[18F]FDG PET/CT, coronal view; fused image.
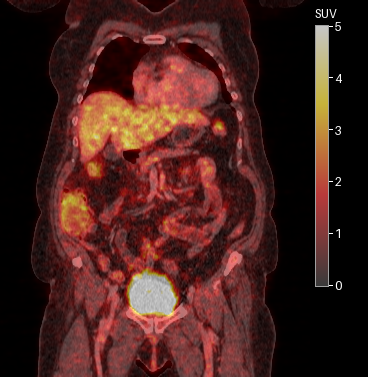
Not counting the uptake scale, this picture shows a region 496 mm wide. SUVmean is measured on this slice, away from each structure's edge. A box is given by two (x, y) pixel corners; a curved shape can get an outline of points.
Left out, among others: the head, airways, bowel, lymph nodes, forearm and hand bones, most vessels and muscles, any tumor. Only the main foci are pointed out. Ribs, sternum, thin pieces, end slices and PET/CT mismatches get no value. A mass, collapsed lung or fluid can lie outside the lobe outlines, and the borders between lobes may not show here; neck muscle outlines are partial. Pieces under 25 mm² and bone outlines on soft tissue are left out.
The plane lies in the front part of the trunk.
| Structure | Location | Uptake |
|---|---|---|
| bladder | (129, 281)-(174, 316) | peak above the display maximum of SUV 5 |
| gallbladder | (104, 144)-(119, 160) | mean SUV 0.8 |
| liver | (77, 92)-(208, 162) | mean SUV 2.7 |
| middle lobe of the right lung | (85, 66)-(133, 98) | mean SUV 0.4 |
| upper lobe of the left lung | outline (181, 43) (199, 47) (210, 56) (220, 71) (221, 78) (225, 84) (225, 91) (230, 98) (229, 102) (226, 102) (221, 81) (214, 71) (182, 52) (179, 48) | mean SUV 0.6 |
| upper lobe of the right lung | (96, 38)-(147, 67) | mean SUV 0.5 |
| pancreas | outline (164, 148) (188, 148) (190, 151) (177, 157) (162, 157) (159, 160) (155, 160) (145, 172) (140, 172) (140, 165) (143, 159) (147, 158) (154, 150) (163, 150) | mean SUV 1.4 |
| stomach with its contents | (171, 122)-(206, 147) and (137, 150)-(145, 160) | mean SUV 0.9 |
| heart muscle | (179, 68)-(218, 108) | mean SUV 1.3 |
| right atrium | (132, 64)-(152, 106) | mean SUV 1.6 |
| left ventricle | (192, 75)-(213, 100) | mean SUV 1.4 |
| right ventricle | (151, 56)-(197, 110) | mean SUV 1.7 |
| left iliac or femoral artery | (189, 285)-(194, 292) | - |
| right external iliac or femoral artery | (107, 285)-(117, 297) | - |
| right femoral artery | (101, 319)-(103, 323) | - |
| left external iliac or femoral vein | (186, 291)-(192, 303) | - |
| right external iliac or femoral vein | (107, 294)-(119, 322) | - |
| portal or splenic vein | (111, 128)-(117, 130) | - |
| left gluteus minimus | (231, 266)-(236, 273) | - |
| left iliopsoas muscle | (195, 259)-(227, 329) | mean SUV 1.0 |
| right iliopsoas muscle | (85, 270)-(105, 318) | mean SUV 1.0 |
| left pubis | outline (180, 304) (187, 309) (187, 314) (169, 323) (164, 328) (163, 333) (156, 333) (155, 319) (172, 313) | mean SUV 1.6 |
| left iliac bone | (223, 251)-(242, 275) and (214, 279)-(219, 288) | mean SUV 1.7 |
| right pubis | (126, 306)-(152, 333) | mean SUV 1.7 |
| right iliac bone | (71, 255)-(81, 267) | - |
| sternum | (143, 34)-(164, 42) | - |
| right ribs | (112, 34)-(121, 38) and (97, 47)-(103, 55) and (88, 64)-(93, 72) and (83, 81)-(87, 87) and (77, 96)-(82, 102) and (73, 118)-(76, 125) and (73, 137)-(76, 145) | - |
| left ribs | (181, 39)-(191, 42) and (205, 51)-(211, 55) and (218, 64)-(224, 72) and (225, 79)-(228, 85) and (231, 92)-(236, 98) and (237, 111)-(241, 119) and (237, 139)-(241, 147) | - |
On PET there is increased uptake at (128, 272)-(175, 314), in or next to the bladder (peak above the display maximum of SUV 5).